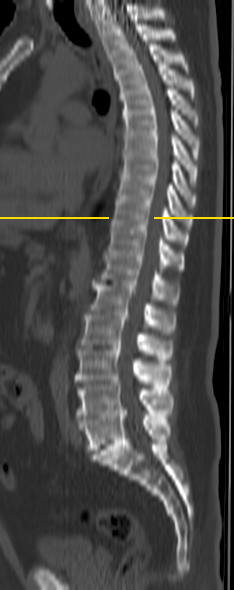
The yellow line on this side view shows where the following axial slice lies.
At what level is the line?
The line runs through the body of T10.
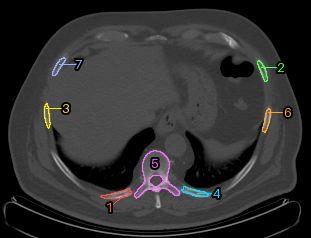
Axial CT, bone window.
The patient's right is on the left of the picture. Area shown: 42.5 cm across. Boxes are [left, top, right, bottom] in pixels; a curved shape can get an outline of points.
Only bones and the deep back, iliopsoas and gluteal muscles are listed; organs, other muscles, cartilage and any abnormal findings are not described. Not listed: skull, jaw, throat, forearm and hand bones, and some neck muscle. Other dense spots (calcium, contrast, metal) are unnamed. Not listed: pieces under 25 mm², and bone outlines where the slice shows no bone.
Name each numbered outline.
1: right 10th rib
2: left 7th rib
3: right 8th rib
4: left 10th rib
5: T10 vertebra
6: left 8th rib
7: right 7th rib
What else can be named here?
Part of T9: [156, 195, 159, 207]
Left 6th rib: [231, 43, 237, 47]
Left 9th rib: outline 254,157 254,162 249,170 239,181 226,190 235,177
Right 9th rib: outline 52,153 58,157 82,188 63,172 55,161
Left deep back muscles: [161, 193, 196, 210]
Right deep back muscles: [118, 193, 154, 209]